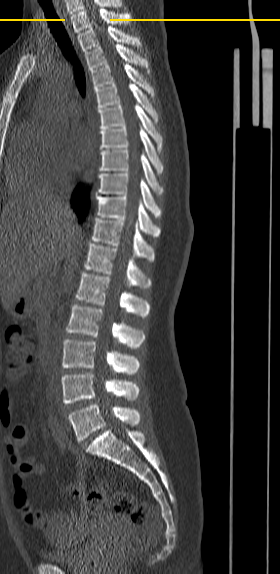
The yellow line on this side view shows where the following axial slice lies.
The line runs through the body of T1.
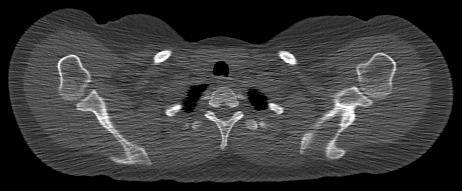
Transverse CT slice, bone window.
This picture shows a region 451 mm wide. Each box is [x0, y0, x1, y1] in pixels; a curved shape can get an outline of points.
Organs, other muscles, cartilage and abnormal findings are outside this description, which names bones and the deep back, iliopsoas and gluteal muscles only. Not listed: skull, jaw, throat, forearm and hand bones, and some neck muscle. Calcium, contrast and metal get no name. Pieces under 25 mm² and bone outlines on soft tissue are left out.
Structures:
- T1: [209, 87, 237, 106] and outline 205,114 214,115 222,121 233,116 242,116 229,130 224,147 221,147 222,138 218,125 207,118
- Part of T2: [244, 119, 256, 129] and [192, 121, 200, 129]
- Left rib 1: [269, 104, 283, 113]
- Left rib 2: [255, 116, 269, 127]
- Right rib 1: [166, 105, 181, 115]
- Left clavicle: [278, 51, 296, 65]
- Right clavicle: [153, 50, 171, 64]
- Left humerus: [356, 52, 396, 99]
- Right humerus: [57, 54, 91, 101]
- Left scapula: outline 337,85 356,85 374,101 355,110 355,120 337,141 344,149 342,155 329,158 315,143 302,151 301,139 306,132 311,132 316,140 326,140 333,133 334,128 325,120 315,125 332,109 329,93
- Right scapula: outline 89,89 111,100 111,112 120,133 144,148 148,163 117,162 110,157 120,151 112,136 92,113 76,108 76,102
- Left paraspinal muscles: [231, 125, 257, 151]
- Right paraspinal muscles: [192, 122, 219, 151]